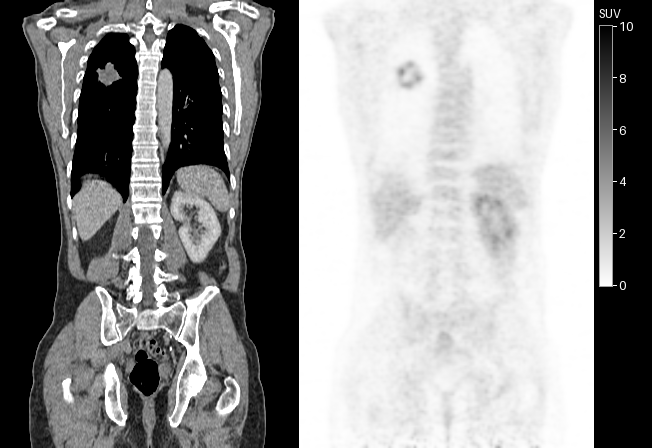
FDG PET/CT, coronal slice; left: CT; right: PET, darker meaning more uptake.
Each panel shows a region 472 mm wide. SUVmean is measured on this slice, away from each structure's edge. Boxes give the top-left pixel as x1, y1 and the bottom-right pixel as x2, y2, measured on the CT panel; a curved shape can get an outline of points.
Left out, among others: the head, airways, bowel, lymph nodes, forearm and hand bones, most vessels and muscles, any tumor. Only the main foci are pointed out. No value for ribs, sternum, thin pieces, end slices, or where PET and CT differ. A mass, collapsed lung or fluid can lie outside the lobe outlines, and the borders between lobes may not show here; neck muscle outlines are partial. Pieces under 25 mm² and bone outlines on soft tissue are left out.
The plane lies in the back part of the trunk.
Left kidney x1=170 y1=191 x2=219 y2=261: SUVmean 2.6. Liver, x1=72 y1=178 x2=120 y2=241, SUVmean 2.0. Left lower lobe, x1=162 y1=77 x2=228 y2=192, SUVmean 0.5. Right lower lobe x1=70 y1=81 x2=136 y2=200: SUVmean 0.5. Left upper lobe x1=161 y1=24 x2=218 y2=85: SUVmean 0.3. Right upper lobe, x1=81 y1=34 x2=137 y2=93, SUVmean 0.4 outside the foci. Spleen x1=177 y1=165 x2=228 y2=211: SUVmean 1.9. Aorta, x1=157 y1=69 x2=172 y2=151, SUVmean 1.6. The left deep back muscles are at x1=153 y1=0 x2=168 y2=18, SUVmean 1.0. Right deep back muscles, x1=126 y1=0 x2=143 y2=21 and x1=117 y1=277 x2=120 y2=284, SUVmean 1.0. The left gluteus maximus is at x1=208 y1=431 x2=229 y2=447 and x1=241 y1=352 x2=244 y2=370, SUVmean 0.4. The right gluteus maximus is at x1=46 y1=322 x2=92 y2=447, SUVmean 0.5. Left gluteus medius x1=202 y1=296 x2=241 y2=376: SUVmean 0.6. Right gluteus medius x1=75 y1=291 x2=99 y2=351: SUVmean 0.6. Left gluteus minimus at x1=203 y1=347 x2=210 y2=365. Left psoas x1=161 y1=202 x2=184 y2=265: SUVmean 0.7. Right psoas x1=115 y1=204 x2=128 y2=245: SUVmean 0.6. Left ilium, acetabulum and ischium, outline 208,285 215,285 218,291 202,307 197,322 198,353 204,367 205,380 199,391 189,397 179,423 176,426 171,426 168,418 176,406 178,375 187,355 185,345 178,340 187,316 186,300 193,300 199,296, SUVmean 1.0. The right hip bone is at x1=103 y1=364 x2=126 y2=425, SUVmean 1.1. Right ilium, x1=96 y1=287 x2=118 y2=344, SUVmean 1.2. The sacrum is at x1=115 y1=302 x2=185 y2=338, SUVmean 1.4. Left clavicle x1=209 y1=0 x2=239 y2=12: SUVmean 0.8. The right clavicle is at x1=56 y1=7 x2=75 y2=16, SUVmean 0.8. Left femur, x1=216 y1=377 x2=239 y2=415, SUVmean 0.3. Right femur at x1=62 y1=379 x2=72 y2=402. Left scapula outline 215,13 223,21 233,21 238,26 234,43 234,59 240,79 239,98 241,107 237,134 234,132 236,105 231,51 223,34 217,31 213,25 and x1=239 y1=2 x2=257 y2=18: SUVmean 0.6. Right scapula, outline 71,39 74,39 74,42 67,49 62,62 64,105 62,119 67,129 67,134 64,138 62,136 61,121 62,54 58,43 59,41 70,41 and x1=37 y1=17 x2=55 y2=29, SUVmean 0.9. Vertebrae (parts of 18 levels) x1=145 y1=0 x2=151 y2=8 and x1=140 y1=13 x2=160 y2=23 and x1=153 y1=22 x2=165 y2=33 and x1=127 y1=24 x2=144 y2=36 and x1=137 y1=36 x2=160 y2=55 and x1=139 y1=56 x2=158 y2=72 and x1=138 y1=71 x2=156 y2=83 and x1=137 y1=84 x2=155 y2=98 and x1=135 y1=99 x2=155 y2=113 and x1=133 y1=114 x2=155 y2=128 and x1=133 y1=129 x2=157 y2=143 and x1=131 y1=146 x2=158 y2=160 and x1=131 y1=165 x2=160 y2=179 and x1=131 y1=184 x2=160 y2=200 and x1=131 y1=204 x2=161 y2=222 and x1=150 y1=225 x2=160 y2=237 and x1=133 y1=227 x2=137 y2=237 and x1=122 y1=247 x2=138 y2=267 and x1=155 y1=249 x2=165 y2=260 and x1=114 y1=253 x2=117 y2=258 and x1=125 y1=266 x2=141 y2=293 and x1=154 y1=268 x2=176 y2=282 and x1=126 y1=285 x2=132 y2=299 and x1=154 y1=285 x2=179 y2=301 and x1=133 y1=292 x2=141 y2=301: SUVmean 1.6. Right ribs: x1=97 y1=24 x2=126 y2=35 and x1=130 y1=37 x2=136 y2=44 and x1=84 y1=41 x2=94 y2=50 and x1=135 y1=52 x2=138 y2=61 and x1=80 y1=56 x2=86 y2=66 and x1=76 y1=71 x2=83 y2=81 and x1=73 y1=90 x2=79 y2=102 and x1=72 y1=109 x2=77 y2=123 and x1=71 y1=133 x2=75 y2=149 and x1=67 y1=161 x2=70 y2=175 and x1=67 y1=195 x2=70 y2=207 and x1=72 y1=227 x2=75 y2=239. Left ribs: x1=167 y1=24 x2=172 y2=29 and x1=197 y1=28 x2=208 y2=38 and x1=159 y1=39 x2=164 y2=48 and x1=213 y1=49 x2=219 y2=61 and x1=218 y1=69 x2=224 y2=80 and x1=222 y1=88 x2=226 y2=96 and x1=223 y1=105 x2=228 y2=117 and x1=223 y1=124 x2=228 y2=136 and x1=225 y1=144 x2=229 y2=158 and x1=230 y1=176 x2=234 y2=188 and x1=230 y1=208 x2=233 y2=216.
There is a focus of increased uptake in the chest, right of the midline (peak SUV 4.2 in this picture), at x1=100 y1=69 x2=104 y2=74. A focus of increased uptake lies in the right upper lobe, at x1=117 y1=77 x2=120 y2=80; peak SUV 3.4 in this picture. There is a focus of increased uptake in the right upper lobe (peak SUV 3.2 in this picture), at x1=105 y1=84 x2=110 y2=85.